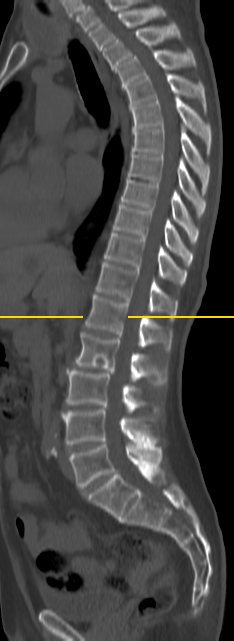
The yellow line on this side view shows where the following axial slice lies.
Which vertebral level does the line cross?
Level: L1.
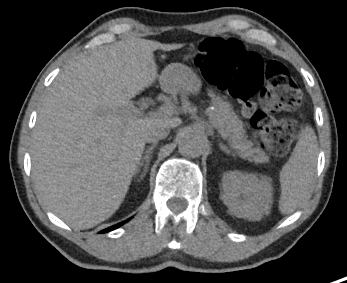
CT, axial slice, soft-tissue window.
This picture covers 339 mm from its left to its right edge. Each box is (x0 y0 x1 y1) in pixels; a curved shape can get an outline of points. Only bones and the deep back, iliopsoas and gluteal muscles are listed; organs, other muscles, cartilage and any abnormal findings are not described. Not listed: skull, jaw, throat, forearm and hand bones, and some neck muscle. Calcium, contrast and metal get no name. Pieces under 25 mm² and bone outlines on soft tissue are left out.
Part of T12: (169 241 179 248). L1: (154 159 201 232). Left rib 8 at (302 70 312 85). The left rib 9 is at (316 109 322 125). Left rib 10 at (318 153 323 173). Left rib 11: (280 214 298 227). The left rib 12 is at (229 234 243 241). Right rib 8: (45 69 57 85). Right rib 9: (29 112 34 127). The right rib 10 is at (24 155 29 175). Right rib 11: (48 214 68 229). Right rib 12: (108 229 123 236). The left paraspinal muscles are at (183 223 248 258). The right paraspinal muscles are at (88 222 167 258).